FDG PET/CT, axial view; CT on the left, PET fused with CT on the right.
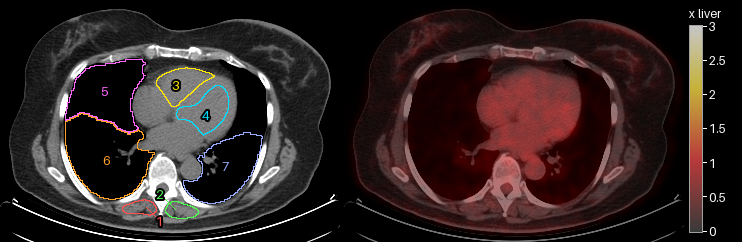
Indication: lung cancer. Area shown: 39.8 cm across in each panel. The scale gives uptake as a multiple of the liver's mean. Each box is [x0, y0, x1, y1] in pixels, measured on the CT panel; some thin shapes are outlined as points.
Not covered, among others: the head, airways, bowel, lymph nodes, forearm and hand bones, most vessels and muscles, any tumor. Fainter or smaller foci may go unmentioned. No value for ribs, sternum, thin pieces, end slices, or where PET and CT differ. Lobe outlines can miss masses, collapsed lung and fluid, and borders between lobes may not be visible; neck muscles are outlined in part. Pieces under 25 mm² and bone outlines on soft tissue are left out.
The slice passes through the chest.
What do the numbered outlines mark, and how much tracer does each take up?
1: right deep back muscles, mean uptake 0.4 times the liver's
2: left deep back muscles, mean uptake 0.3 times the liver's
3: right ventricle, mean uptake 0.7 times the liver's
4: left ventricle, mean uptake 0.7 times the liver's
5: right middle lobe, mean uptake 0.2 times the liver's
6: right lower lobe, mean uptake 0.3 times the liver's
7: left lower lobe, mean uptake 0.3 times the liver's
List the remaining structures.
Left upper lobe: [226, 68, 266, 138]; mean uptake 0.2 times the liver's
Myocardium: outline 214,77 228,79 234,85 237,108 229,127 220,136 208,140 204,135 214,130 228,112 230,101 226,89 215,84 194,104 179,105 200,85
Left atrium: [149, 120, 202, 152]; mean uptake 0.7 times the liver's
Right atrium: [131, 84, 170, 125]; mean uptake 0.7 times the liver's
Aorta: [180, 157, 201, 180]; mean uptake 0.7 times the liver's
Left scapula: [260, 167, 278, 182]
Right scapula: [49, 167, 63, 181]
Sternum: [156, 46, 189, 57]
Vertebrae (parts of two levels): [148, 155, 177, 198] and [155, 200, 166, 211]; mean uptake 0.6 times the liver's
Right ribs: [71, 62, 85, 78] and [60, 94, 66, 118] and outline 62,145 74,175 98,203 87,198 70,177 62,157 and [118, 180, 147, 202]
Left ribs: [259, 73, 269, 89] and [267, 104, 272, 124] and [249, 145, 265, 184] and outline 177,182 180,183 189,196 209,206 201,207 185,201 177,188